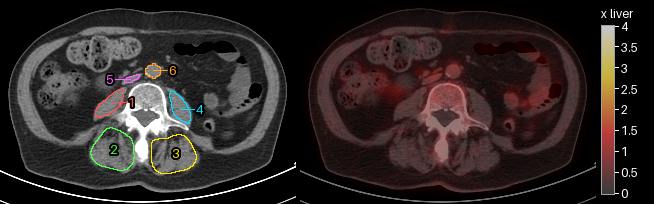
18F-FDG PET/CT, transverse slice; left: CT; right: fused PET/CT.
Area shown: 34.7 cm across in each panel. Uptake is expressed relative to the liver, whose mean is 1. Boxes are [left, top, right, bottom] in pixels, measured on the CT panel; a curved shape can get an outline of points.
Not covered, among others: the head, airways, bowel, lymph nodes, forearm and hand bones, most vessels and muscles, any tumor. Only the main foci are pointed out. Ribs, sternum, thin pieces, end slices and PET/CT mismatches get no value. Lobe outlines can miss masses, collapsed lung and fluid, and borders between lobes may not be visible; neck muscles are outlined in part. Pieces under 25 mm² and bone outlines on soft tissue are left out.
Abdomen.
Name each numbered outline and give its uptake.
1: right psoas, mean uptake 0.3 times the liver's
2: right deep back muscles, mean uptake 0.3 times the liver's
3: left deep back muscles, mean uptake 0.3 times the liver's
4: left psoas, mean uptake 0.2 times the liver's
5: inferior vena cava
6: aorta
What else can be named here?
Vertebrae (parts of two levels): outline 139,84 159,87 168,116 185,125 187,129 170,125 165,135 153,125 147,130 144,142 137,145 141,135 136,125 120,122 116,116 125,108 131,90 and [151, 126, 157, 133] and [136, 142, 147, 159]; mean uptake 0.7 times the liver's